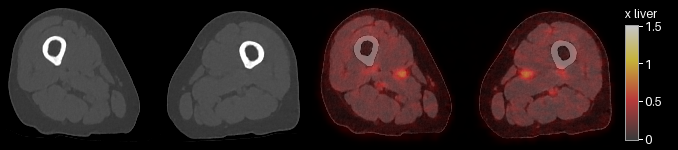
PET/CT with FDG, axial view (bone window); left: CT; right: fused PET/CT.
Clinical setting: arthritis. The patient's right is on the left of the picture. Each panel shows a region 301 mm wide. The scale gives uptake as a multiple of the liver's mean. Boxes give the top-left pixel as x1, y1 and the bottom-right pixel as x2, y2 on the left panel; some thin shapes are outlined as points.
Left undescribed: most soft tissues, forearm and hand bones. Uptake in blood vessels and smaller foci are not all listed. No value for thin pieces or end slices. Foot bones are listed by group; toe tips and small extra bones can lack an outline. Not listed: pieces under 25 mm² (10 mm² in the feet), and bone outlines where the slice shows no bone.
The slice passes through the thighs.
Left femur x1=239 y1=39 x2=264 y2=69: mean uptake 0.1 times the liver's. Right femur x1=42 y1=33 x2=66 y2=64: mean uptake 0.1 times the liver's.